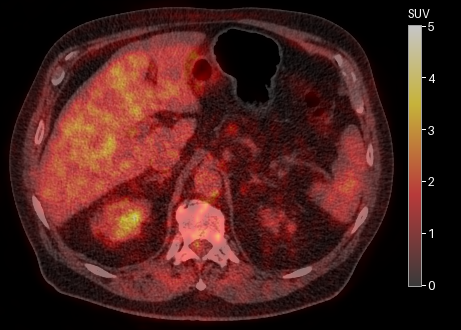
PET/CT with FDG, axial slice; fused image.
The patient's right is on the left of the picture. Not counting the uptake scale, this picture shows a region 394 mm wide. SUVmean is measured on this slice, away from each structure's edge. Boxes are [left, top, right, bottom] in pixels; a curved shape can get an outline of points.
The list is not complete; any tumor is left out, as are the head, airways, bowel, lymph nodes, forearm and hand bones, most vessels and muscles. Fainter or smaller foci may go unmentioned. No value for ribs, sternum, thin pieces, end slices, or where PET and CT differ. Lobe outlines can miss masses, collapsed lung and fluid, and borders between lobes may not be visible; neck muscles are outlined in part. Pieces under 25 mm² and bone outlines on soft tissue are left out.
The slice passes through the abdomen.
Left adrenal gland: [248, 172, 268, 183]. Right adrenal gland at [146, 172, 170, 183]. Left kidney at [260, 209, 284, 231] and [286, 222, 294, 231]. The right kidney is at [91, 199, 150, 242], SUVmean about 2.4. The liver is at [38, 32, 204, 225], SUVmean about 1.9. Spleen [312, 124, 364, 221]: SUVmean about 1.5. The stomach is at [191, 27, 282, 114], SUVmean about 0.1. Aorta, [194, 167, 221, 195], SUVmean about 1.7. Inferior vena cava [151, 147, 179, 169]: SUVmean about 1.7. The portal and splenic vein is at [135, 119, 153, 135] and [282, 156, 296, 163]. Left deep back muscles [206, 267, 279, 300]: SUVmean about 1.0. Right deep back muscles [120, 266, 193, 297]: SUVmean about 1.2. Vertebrae (parts of two levels) [174, 206, 225, 266] and [197, 279, 205, 289]: SUVmean about 1.8. Right ribs: [35, 120, 44, 142] and [32, 195, 47, 225] and [167, 237, 179, 258] and [85, 264, 111, 276]. Left ribs: [367, 144, 371, 163] and [353, 207, 367, 230] and [223, 245, 239, 262] and [284, 267, 312, 277].